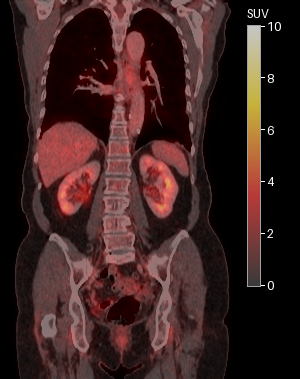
[18F]FDG PET/CT, coronal reformat; PET fused with CT.
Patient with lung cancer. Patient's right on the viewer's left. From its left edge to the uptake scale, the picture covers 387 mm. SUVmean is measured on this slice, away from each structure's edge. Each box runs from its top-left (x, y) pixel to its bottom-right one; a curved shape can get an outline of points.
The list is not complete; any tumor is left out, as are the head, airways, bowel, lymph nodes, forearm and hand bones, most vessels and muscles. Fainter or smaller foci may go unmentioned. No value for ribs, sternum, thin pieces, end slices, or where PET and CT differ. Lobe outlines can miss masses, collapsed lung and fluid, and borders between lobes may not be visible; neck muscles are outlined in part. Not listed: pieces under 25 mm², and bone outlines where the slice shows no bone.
The plane lies in the back part of the trunk.
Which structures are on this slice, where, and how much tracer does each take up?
[{"structure": "right adrenal gland", "location": "(93, 144) to (99, 151)"}, {"structure": "left kidney", "location": "(139, 156) to (178, 217)", "uptake": "SUVmean 3.3, above the liver"}, {"structure": "right kidney", "location": "outline (90, 161) (97, 161) (100, 167) (93, 183) (88, 181) (90, 174) (82, 172) (65, 189) (69, 203) (73, 205) (78, 201) (80, 203) (75, 213) (68, 215) (62, 211) (59, 205) (59, 199) (57, 198) (59, 186) (67, 174) (74, 169) (80, 169)", "uptake": "SUVmean 3.0, above the liver"}, {"structure": "liver", "location": "(38, 122) to (96, 187)", "uptake": "SUVmean 2.5"}, {"structure": "left lower lobe", "location": "(135, 60) to (190, 149) and (143, 56) to (148, 59)", "uptake": "SUVmean 0.6, well below the liver"}, {"structure": "right lower lobe", "location": "(41, 54) to (112, 142)", "uptake": "SUVmean 0.6, well below the liver"}, {"structure": "left upper lobe", "location": "(127, 9) to (183, 61)", "uptake": "SUVmean 0.6, well below the liver"}, {"structure": "right upper lobe", "location": "(51, 9) to (111, 59)", "uptake": "SUVmean 0.6, well below the liver"}, {"structure": "spleen", "location": "(151, 141) to (188, 175)", "uptake": "SUVmean 2.1, below the liver"}, {"structure": "aorta", "location": "(129, 88) to (143, 136) and (126, 32) to (143, 65)", "uptake": "SUVmean 2.1, below the liver"}, {"structure": "pulmonary artery", "location": "(147, 62) to (156, 78)"}, {"structure": "left gluteus maximus", "location": "(179, 334) to (197, 378) and (187, 287) to (203, 312)", "uptake": "SUVmean 0.6"}, {"structure": "left gluteus medius", "location": "(172, 238) to (200, 294)", "uptake": "SUVmean 0.7"}, {"structure": "right gluteus medius", "location": "(34, 240) to (66, 312)", "uptake": "SUVmean 0.8"}, {"structure": "left psoas", "location": "(130, 174) to (146, 232)", "uptake": "SUVmean 0.8"}, {"structure": "left iliacus", "location": "(156, 240) to (169, 254)"}, {"structure": "right psoas", "location": "(88, 176) to (103, 239)", "uptake": "SUVmean 0.8"}, {"structure": "right iliacus", "location": "(67, 240) to (82, 258)"}, {"structure": "left ilium and ischium", "location": "outline (180, 231) (186, 231) (187, 235) (176, 246) (168, 266) (167, 292) (170, 296) (171, 307) (165, 317) (168, 323) (167, 335) (164, 344) (154, 350) (151, 346) (151, 341) (155, 335) (156, 308) (163, 292) (163, 287) (160, 281) (152, 275) (151, 265) (154, 257) (161, 259) (165, 255) (166, 257) (169, 256) (172, 250) (172, 242)", "uptake": "SUVmean 1.1"}, {"structure": "right ilium and ischium", "location": "outline (52, 233) (58, 236) (65, 244) (71, 261) (85, 259) (86, 268) (87, 265) (87, 277) (76, 289) (84, 315) (84, 335) (87, 341) (86, 352) (81, 352) (74, 346) (73, 336) (71, 335) (71, 325) (74, 321) (69, 314) (69, 298) (71, 297) (69, 278) (71, 277) (71, 270) (63, 251) (53, 239) (49, 239)", "uptake": "SUVmean 1.1"}, {"structure": "sacrum", "location": "(105, 251) to (134, 264)", "uptake": "SUVmean 1.5"}, {"structure": "left clavicle", "location": "(171, 0) to (189, 7)"}, {"structure": "right femur", "location": "(41, 313) to (55, 337)", "uptake": "SUVmean 0.5"}, {"structure": "left humerus", "location": "(200, 2) to (209, 12)"}, {"structure": "right humerus", "location": "(34, 0) to (48, 5)"}, {"structure": "left scapula", "location": "(176, 6) to (201, 52) and (194, 68) to (201, 95) and (201, 0) to (214, 7)", "uptake": "SUVmean 0.9"}, {"structure": "right scapula", "location": "(37, 0) to (53, 20) and (60, 0) to (65, 3)", "uptake": "SUVmean 1.2"}, {"structure": "vertebrae (parts of 13 levels)", "location": "(100, 0) to (115, 7) and (123, 0) to (139, 8) and (110, 9) to (129, 25) and (112, 24) to (126, 37) and (114, 38) to (123, 48) and (116, 98) to (122, 100) and (116, 107) to (120, 108) and (113, 111) to (125, 123) and (110, 126) to (127, 138) and (107, 141) to (129, 157) and (105, 159) to (129, 173) and (104, 178) to (129, 192) and (104, 197) to (128, 213) and (102, 216) to (129, 232) and (104, 233) to (134, 250)", "uptake": "SUVmean 1.6"}, {"structure": "right ribs", "location": "(90, 0) to (99, 5) and (105, 11) to (109, 14) and (64, 17) to (72, 22) and (54, 30) to (59, 37) and (47, 45) to (52, 53) and (43, 62) to (48, 70) and (41, 77) to (44, 85) and (41, 90) to (45, 100) and (40, 109) to (44, 117) and (36, 129) to (40, 138) and (33, 154) to (37, 162) and (38, 184) to (40, 188)"}, {"structure": "left ribs", "location": "(163, 15) to (172, 22) and (176, 28) to (181, 35) and (182, 39) to (186, 48) and (183, 54) to (187, 63) and (185, 69) to (189, 78) and (185, 86) to (189, 95) and (187, 101) to (190, 112) and (190, 124) to (192, 132) and (191, 146) to (193, 157) and (191, 174) to (193, 183)"}]
On PET there is increased uptake at (157, 205) to (165, 211), (158, 165) to (161, 168) and (165, 176) to (171, 188), in or next to the left kidney (highest among them: peak SUV 5.8 in this picture). Increased uptake in or close to the right kidney lies at (61, 191) to (64, 196) and (63, 205) to (67, 209); brightest of these: peak SUV 4.7 in this picture.